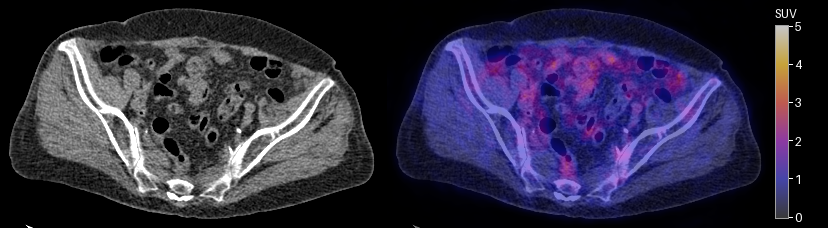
[18F]FDG PET/CT, axial view; CT on the left, PET fused with CT on the right.
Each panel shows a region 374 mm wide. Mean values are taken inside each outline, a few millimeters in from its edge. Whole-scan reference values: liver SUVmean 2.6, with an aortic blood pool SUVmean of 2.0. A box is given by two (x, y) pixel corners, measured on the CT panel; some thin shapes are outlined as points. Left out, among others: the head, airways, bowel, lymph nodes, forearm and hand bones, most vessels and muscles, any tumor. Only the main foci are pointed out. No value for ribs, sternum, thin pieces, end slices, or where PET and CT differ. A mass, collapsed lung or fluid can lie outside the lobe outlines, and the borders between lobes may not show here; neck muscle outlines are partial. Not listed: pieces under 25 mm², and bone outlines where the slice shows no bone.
Pelvis.
Anatomy and uptake:
Left iliac artery: (245, 103)-(255, 111)
Right iliac artery: (135, 89)-(144, 96)
Left iliac vein: (242, 112)-(252, 125)
Right iliac vein: (130, 97)-(143, 111)
Left gluteus maximus: outline (307, 157) (332, 158) (334, 162) (320, 173) (278, 182) (240, 199) (230, 200) (227, 196) (270, 166); SUVmean 0.6
Right gluteus maximus: outline (41, 123) (107, 152) (129, 172) (135, 190) (127, 190) (98, 168) (48, 150) (39, 136); SUVmean 0.7
Left gluteus medius: outline (341, 104) (349, 109) (351, 120) (340, 153) (304, 153) (269, 159) (278, 149) (323, 128); SUVmean 0.7
Right gluteus medius: (38, 68)-(107, 144); SUVmean 0.8
Left gluteus minimus: outline (327, 91) (335, 92) (337, 103) (320, 127) (281, 144) (282, 138) (300, 129) (313, 116) (319, 100); SUVmean 0.7
Right gluteus minimus: outline (62, 57) (67, 61) (75, 88) (97, 120) (82, 113) (65, 93) (59, 74) (59, 60); SUVmean 1.0
Left iliopsoas: outline (310, 81) (314, 82) (314, 87) (289, 116) (275, 125) (261, 122) (259, 101) (277, 103) (303, 91); SUVmean 0.9
Right iliopsoas: (85, 58)-(138, 105); SUVmean 1.2
Left ilium: outline (324, 78) (332, 80) (332, 85) (321, 95) (309, 119) (294, 133) (273, 144) (248, 171) (240, 177) (233, 176) (232, 155) (236, 148) (259, 129) (275, 126) (289, 117); SUVmean 1.1
Right ilium: outline (67, 40) (75, 41) (95, 91) (131, 124) (138, 152) (135, 164) (125, 164) (101, 118) (82, 99) (72, 61) (67, 52) (59, 48) (59, 44); SUVmean 1.1
Sacrum: (167, 180)-(194, 200) and (135, 154)-(157, 191) and (199, 174)-(231, 200); SUVmean 1.1